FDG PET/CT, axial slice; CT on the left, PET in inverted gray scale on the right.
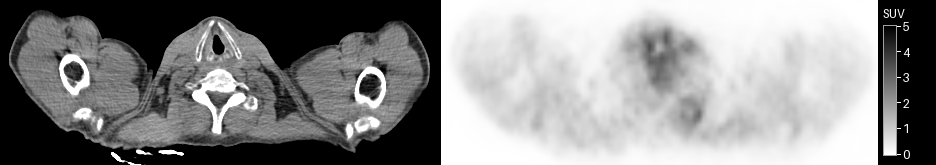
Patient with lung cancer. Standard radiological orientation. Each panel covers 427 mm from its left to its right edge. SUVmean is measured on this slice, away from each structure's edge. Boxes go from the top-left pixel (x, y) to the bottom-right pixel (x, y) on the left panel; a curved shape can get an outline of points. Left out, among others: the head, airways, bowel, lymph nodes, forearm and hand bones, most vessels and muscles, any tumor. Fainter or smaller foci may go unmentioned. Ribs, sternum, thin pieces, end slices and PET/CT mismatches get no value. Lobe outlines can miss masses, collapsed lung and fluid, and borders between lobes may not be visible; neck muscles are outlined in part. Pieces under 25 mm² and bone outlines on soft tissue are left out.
Lower neck.
The left deep back muscles (part) are at (224, 108) to (251, 130), SUVmean 1.7. Right deep back muscles (part) (183, 105) to (209, 129): SUVmean 0.9. Left clavicle at (345, 124) to (353, 137). The right clavicle is at (97, 119) to (102, 129). Left humerus, (354, 67) to (385, 111), SUVmean 0.4. Right humerus, (60, 54) to (89, 96), SUVmean 0.6. Left scapula at (354, 115) to (380, 132). Right scapula: (72, 108) to (94, 120). The vertebrae (parts of two levels) are at outline (215, 70) (226, 71) (238, 84) (248, 87) (238, 84) (232, 90) (203, 91) (217, 113) (230, 97) (240, 99) (239, 103) (226, 108) (220, 119) (220, 132) (212, 130) (210, 108) (193, 98) (193, 90) (186, 87) (189, 82) (200, 90) (200, 80) and (232, 94) to (256, 109), SUVmean 2.3.
A focus of increased uptake lies in the lower neck, near the midline, next to the spine, at (202, 32) to (234, 70); peak SUV 3.5 in this picture. Focal uptake in the lower neck, left of the midline, next to the left deep back muscles and the spine, at (253, 110) to (259, 120): peak SUV 2.9 in this picture.